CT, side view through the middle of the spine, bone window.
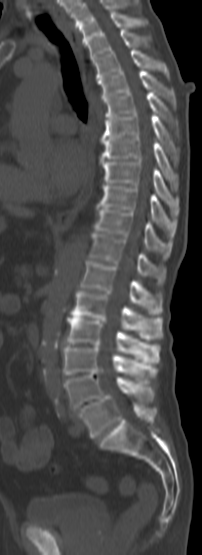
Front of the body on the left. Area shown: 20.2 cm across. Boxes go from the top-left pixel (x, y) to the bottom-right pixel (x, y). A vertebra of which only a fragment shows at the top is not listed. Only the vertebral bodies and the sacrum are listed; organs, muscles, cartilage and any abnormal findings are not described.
[{"structure": "C7", "location": "(63, 0) to (73, 9) (cut by the top edge)"}, {"structure": "T1", "location": "(73, 7) to (90, 23)"}, {"structure": "T2", "location": "(81, 21) to (99, 40)"}, {"structure": "T3", "location": "(89, 37) to (107, 54)"}, {"structure": "T4", "location": "(96, 54) to (119, 76)"}, {"structure": "T5", "location": "(100, 75) to (127, 95)"}, {"structure": "T6", "location": "(104, 93) to (135, 134)"}, {"structure": "T7", "location": "(117, 117) to (138, 134)"}, {"structure": "T8", "location": "(105, 138) to (140, 158)"}, {"structure": "T9", "location": "(104, 162) to (140, 182)"}, {"structure": "T10", "location": "(102, 186) to (136, 209)"}, {"structure": "T11", "location": "(98, 210) to (132, 233)"}, {"structure": "T12", "location": "(91, 237) to (123, 261)"}, {"structure": "L1", "location": "(83, 264) to (115, 290)"}, {"structure": "L2", "location": "(75, 294) to (106, 317)"}, {"structure": "L3", "location": "(69, 318) to (100, 341)"}, {"structure": "L4", "location": "(65, 348) to (96, 371)"}, {"structure": "L5", "location": "(66, 378) to (100, 406)"}, {"structure": "sacrum and coccyx", "location": "(100, 417) to (177, 536)"}]